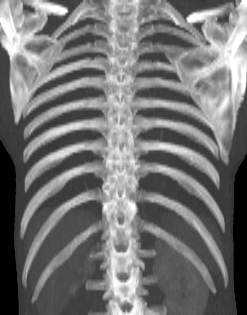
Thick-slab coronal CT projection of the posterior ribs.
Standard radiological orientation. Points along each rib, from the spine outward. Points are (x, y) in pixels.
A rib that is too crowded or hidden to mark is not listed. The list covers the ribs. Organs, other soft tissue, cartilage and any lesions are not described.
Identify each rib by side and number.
Right 1st rib: (95, 6) (74, 12)
Right 2nd rib: (95, 15) (53, 36)
Right 3rd rib: (94, 30) (73, 35)
Right 4th rib: (93, 48) (72, 51)
Right 5th rib: (92, 62) (71, 66) (50, 76)
Right 6th rib: (91, 80) (70, 86) (48, 95)
Right 7th rib: (90, 102) (69, 106) (48, 115)
Right 8th rib: (90, 123) (69, 127) (49, 135)
Right 9th rib: (90, 144) (70, 150) (49, 161)
Right 10th rib: (91, 166) (70, 174) (49, 188)
Right 11th rib: (91, 194) (70, 203) (49, 223)
Right 12th rib: (91, 229) (71, 247) (51, 265)
Left 1st rib: (154, 6) (174, 11)
Left 2nd rib: (153, 16) (194, 31)
Left 3rd rib: (153, 30) (173, 31) (193, 40)
Left 4th rib: (151, 48) (172, 49)
Left 5th rib: (150, 65) (171, 68)
Left 6th rib: (149, 81) (170, 84) (189, 94)
Left 7th rib: (148, 102) (169, 104) (190, 110)
Left 8th rib: (148, 123) (169, 124) (190, 132)
Left 9th rib: (149, 145) (170, 147) (191, 157)
Left 10th rib: (149, 166) (170, 172) (191, 184)
Left 11th rib: (149, 196) (170, 203) (191, 217)
Left 12th rib: (149, 227) (171, 239) (192, 256)